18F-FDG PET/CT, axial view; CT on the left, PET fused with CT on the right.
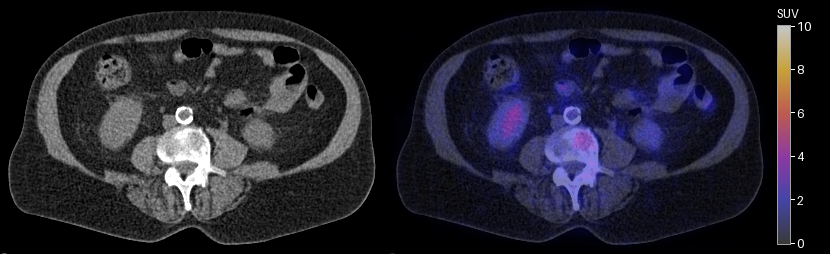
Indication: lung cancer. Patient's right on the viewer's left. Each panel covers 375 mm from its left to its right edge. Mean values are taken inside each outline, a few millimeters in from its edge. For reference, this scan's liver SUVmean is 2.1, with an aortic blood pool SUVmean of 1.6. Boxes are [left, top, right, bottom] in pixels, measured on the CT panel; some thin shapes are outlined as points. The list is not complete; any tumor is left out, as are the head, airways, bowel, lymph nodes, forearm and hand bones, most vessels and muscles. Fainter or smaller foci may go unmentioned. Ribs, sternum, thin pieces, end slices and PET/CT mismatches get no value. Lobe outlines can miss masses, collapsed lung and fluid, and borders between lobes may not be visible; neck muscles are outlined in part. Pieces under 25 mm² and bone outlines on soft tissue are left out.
The slice passes through the abdomen.
Left kidney, [244, 120, 272, 147], mean SUV 1.9, similar to the liver. Right kidney, [99, 99, 141, 149], mean SUV 2.7, above the liver. Aorta: [176, 106, 192, 121]. The IVC is at [162, 114, 175, 127]. The left paraspinal muscles are at [193, 176, 243, 216], mean SUV 0.8. Right paraspinal muscles, [130, 183, 181, 221], mean SUV 0.8. The left psoas muscle is at [211, 130, 244, 165], mean SUV 0.9. The right psoas muscle is at [131, 136, 155, 170], mean SUV 0.9. The vertebrae (parts of two levels) are at [175, 128, 224, 186] and [158, 146, 170, 161] and [165, 168, 175, 182] and outline 171,174 178,174 184,182 191,174 197,174 201,180 200,184 193,184 190,187 190,209 185,209 181,190 175,184 168,184, mean SUV 2.5.